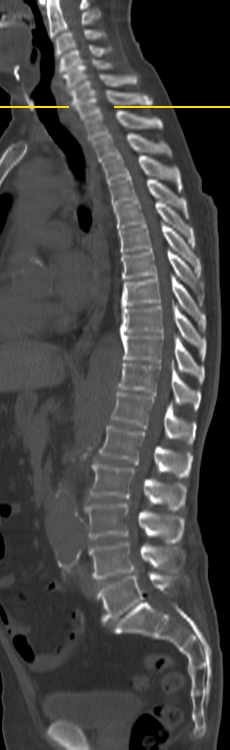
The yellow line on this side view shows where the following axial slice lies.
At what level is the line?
The slice is at C7.
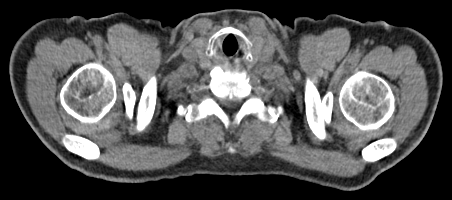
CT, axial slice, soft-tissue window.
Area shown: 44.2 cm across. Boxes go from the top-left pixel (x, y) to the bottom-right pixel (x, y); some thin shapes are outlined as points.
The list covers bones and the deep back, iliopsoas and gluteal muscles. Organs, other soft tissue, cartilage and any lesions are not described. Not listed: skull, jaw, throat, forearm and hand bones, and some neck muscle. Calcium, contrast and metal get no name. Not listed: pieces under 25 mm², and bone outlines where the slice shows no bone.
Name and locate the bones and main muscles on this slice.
[{"structure": "C7 vertebra", "location": "(208, 72) to (251, 97) and (232, 102) to (257, 126) and (208, 105) to (230, 127)"}, {"structure": "part of T1", "location": "(186, 101) to (216, 121) and (249, 99) to (276, 121)"}, {"structure": "left 1st rib", "location": "(272, 108) to (281, 115)"}, {"structure": "right 1st rib", "location": "(178, 106) to (188, 113)"}, {"structure": "left clavicle", "location": "(305, 79) to (328, 139)"}, {"structure": "right clavicle", "location": "(133, 77) to (156, 131)"}, {"structure": "left humerus", "location": "(339, 72) to (394, 130)"}, {"structure": "right humerus", "location": "(60, 63) to (116, 124)"}, {"structure": "left scapula", "location": "(362, 138) to (395, 161) and outline (327, 94) (332, 96) (330, 115) (332, 123) (337, 128) (347, 123) (358, 131) (349, 133) (333, 127) (328, 133) (321, 107) (321, 101)"}, {"structure": "right scapula", "location": "(62, 135) to (98, 159) and (123, 84) to (134, 130)"}, {"structure": "left deep back muscles", "location": "(239, 119) to (269, 150)"}, {"structure": "right deep back muscles", "location": "(191, 119) to (222, 149)"}]